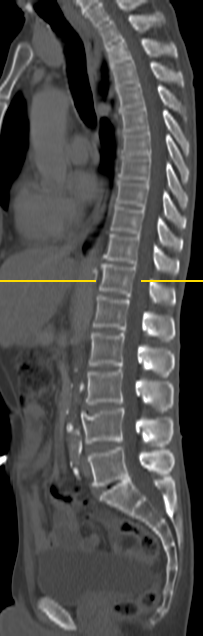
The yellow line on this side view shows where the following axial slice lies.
The line crosses the T12 vertebral body.
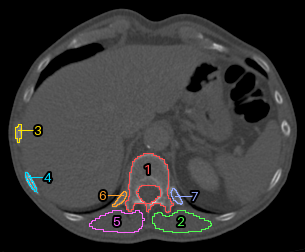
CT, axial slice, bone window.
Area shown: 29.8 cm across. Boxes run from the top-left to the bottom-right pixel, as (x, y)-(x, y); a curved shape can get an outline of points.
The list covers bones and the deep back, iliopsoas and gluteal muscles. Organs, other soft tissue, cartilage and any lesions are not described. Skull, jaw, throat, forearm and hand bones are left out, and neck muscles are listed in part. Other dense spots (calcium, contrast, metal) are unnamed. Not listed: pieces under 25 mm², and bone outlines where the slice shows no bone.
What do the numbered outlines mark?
1: T12 vertebra
2: left deep back muscles
3: right 9th rib
4: right 10th rib
5: right deep back muscles
6: right 12th rib
7: left 12th rib
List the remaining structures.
Left 7th rib: (254, 55)-(268, 71)
Left 8th rib: (276, 90)-(281, 102)
Left 9th rib: (282, 119)-(288, 134)
Left 10th rib: (269, 169)-(281, 188)
Left 11th rib: (217, 212)-(235, 220)
Right 7th rib: (38, 56)-(50, 71)
Right 8th rib: (25, 86)-(33, 100)
Right 11th rib: (65, 212)-(82, 220)